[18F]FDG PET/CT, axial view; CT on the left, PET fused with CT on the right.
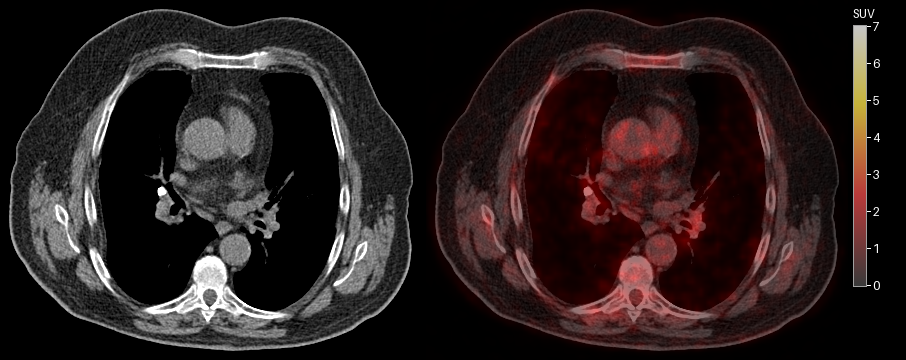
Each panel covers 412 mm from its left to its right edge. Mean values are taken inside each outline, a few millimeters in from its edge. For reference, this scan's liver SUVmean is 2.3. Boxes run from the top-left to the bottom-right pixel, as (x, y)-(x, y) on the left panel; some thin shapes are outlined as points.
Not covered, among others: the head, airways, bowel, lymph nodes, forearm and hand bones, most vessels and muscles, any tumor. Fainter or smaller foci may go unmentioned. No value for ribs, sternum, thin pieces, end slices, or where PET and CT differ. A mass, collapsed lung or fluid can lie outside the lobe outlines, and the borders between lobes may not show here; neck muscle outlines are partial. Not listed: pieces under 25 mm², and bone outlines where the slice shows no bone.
Chest.
[{"structure": "left lower lobe", "location": "(234, 216)-(334, 309)", "uptake": "SUVmean 0.5, well below the liver"}, {"structure": "right lower lobe", "location": "(101, 194)-(216, 303)", "uptake": "SUVmean 0.5, well below the liver"}, {"structure": "right middle lobe", "location": "(100, 77)-(190, 201)", "uptake": "SUVmean 0.6, well below the liver"}, {"structure": "left upper lobe", "location": "(262, 73)-(338, 222)", "uptake": "SUVmean 0.4, well below the liver"}, {"structure": "right upper lobe", "location": "(146, 71)-(190, 99)"}, {"structure": "aorta", "location": "(183, 117)-(225, 158) and (218, 233)-(251, 266)", "uptake": "SUVmean 1.3, below the liver"}, {"structure": "junction of the right ventricular outflow tract and the main pulmonary artery", "location": "(223, 105)-(254, 152)", "uptake": "SUVmean 1.1, below the liver"}, {"structure": "pulmonary artery", "location": "(269, 219)-(277, 230)"}, {"structure": "left deep back muscles", "location": "(214, 311)-(254, 327)", "uptake": "SUVmean 0.8"}, {"structure": "right deep back muscles", "location": "(163, 311)-(202, 327)", "uptake": "SUVmean 1.1"}, {"structure": "left scapula", "location": "(334, 242)-(366, 285)"}, {"structure": "right scapula", "location": "(55, 205)-(78, 251)"}, {"structure": "sternum", "location": "(199, 53)-(256, 67)"}, {"structure": "vertebrae (parts of two levels)", "location": "(182, 257)-(237, 313) and (202, 310)-(214, 319)"}, {"structure": "right ribs", "location": "outline (126, 77) (124, 85) (114, 99) (99, 152) (94, 156) (92, 148) (106, 105) and (86, 188)-(96, 227) and outline (92, 250) (102, 260) (102, 264) (110, 276) (108, 284) (114, 293) (98, 275) (92, 261) and outline (192, 285) (195, 286) (195, 295) (177, 310) (168, 312) (146, 310) (179, 298)"}, {"structure": "left ribs", "location": "(331, 110)-(344, 159) and (340, 187)-(348, 213) and (325, 234)-(342, 276) and outline (226, 287) (252, 308) (284, 315) (265, 318) (240, 312) (224, 297)"}]